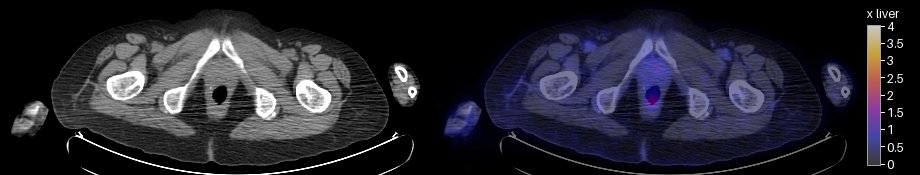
PET/CT with FDG, axial view; CT on the left, PET fused with CT on the right.
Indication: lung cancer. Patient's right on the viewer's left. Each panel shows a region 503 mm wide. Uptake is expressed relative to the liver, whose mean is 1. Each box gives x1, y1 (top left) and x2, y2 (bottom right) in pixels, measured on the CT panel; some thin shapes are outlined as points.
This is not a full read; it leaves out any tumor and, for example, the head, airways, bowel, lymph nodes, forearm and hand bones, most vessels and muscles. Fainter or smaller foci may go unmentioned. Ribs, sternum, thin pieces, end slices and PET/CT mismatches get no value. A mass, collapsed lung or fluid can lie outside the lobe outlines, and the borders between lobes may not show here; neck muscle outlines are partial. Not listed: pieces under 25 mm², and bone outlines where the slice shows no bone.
Pelvic level.
| Structure | Location | Uptake |
|---|---|---|
| left gluteus maximus | x1=233 y1=116 x2=333 y2=140 | mean uptake 0.2 times the liver's |
| right gluteus maximus | outline 97,97 170,116 186,124 192,132 182,136 104,113 94,104 | mean uptake 0.3 times the liver's |
| left iliopsoas | x1=300 y1=63 x2=312 y2=78 | - |
| right iliopsoas | x1=132 y1=54 x2=145 y2=70 | - |
| left ischium | x1=255 y1=88 x2=275 y2=118 | mean uptake 0.3 times the liver's |
| left pubic bone | x1=222 y1=39 x2=244 y2=72 | - |
| right ischium | x1=164 y1=86 x2=186 y2=113 | mean uptake 0.4 times the liver's |
| right pubic bone | outline 214,39 218,41 219,48 206,60 191,79 199,60 | - |
| left femur | x1=296 y1=79 x2=331 y2=112 | mean uptake 0.3 times the liver's |
| right femur | x1=106 y1=70 x2=144 y2=100 | mean uptake 0.3 times the liver's |